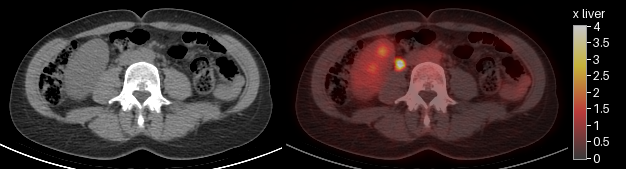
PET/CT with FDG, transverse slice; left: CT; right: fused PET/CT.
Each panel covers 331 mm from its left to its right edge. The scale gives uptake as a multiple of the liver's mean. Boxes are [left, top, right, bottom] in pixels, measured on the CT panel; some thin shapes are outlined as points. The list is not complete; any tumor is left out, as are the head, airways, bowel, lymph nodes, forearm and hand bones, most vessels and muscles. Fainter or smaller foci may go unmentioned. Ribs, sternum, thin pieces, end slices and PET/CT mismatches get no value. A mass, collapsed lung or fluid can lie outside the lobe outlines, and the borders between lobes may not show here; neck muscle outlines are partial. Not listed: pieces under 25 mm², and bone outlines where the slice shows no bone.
Abdominal level.
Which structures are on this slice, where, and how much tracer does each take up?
Outlined structures:
Right kidney: [67, 47, 104, 95]; mean uptake 1.2 times the liver's
Aorta: [146, 51, 154, 58]
Right common iliac artery: [141, 49, 147, 54]
Left deep back muscles: [147, 108, 193, 139]; mean uptake 0.3 times the liver's
Right deep back muscles: [91, 108, 136, 140]; mean uptake 0.3 times the liver's
Left psoas: [164, 69, 189, 99]; mean uptake 0.3 times the liver's
Right psoas: [93, 67, 120, 101]; mean uptake 0.4 times the liver's
Vertebrae (parts of two levels): [109, 62, 169, 111] and [138, 117, 142, 124]; mean uptake 0.8 times the liver's
There is increased uptake at [109, 58, 118, 69] (peak above 4 times the liver's mean, the top of the scale).